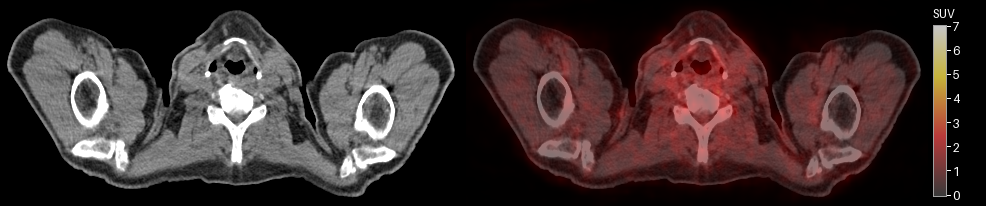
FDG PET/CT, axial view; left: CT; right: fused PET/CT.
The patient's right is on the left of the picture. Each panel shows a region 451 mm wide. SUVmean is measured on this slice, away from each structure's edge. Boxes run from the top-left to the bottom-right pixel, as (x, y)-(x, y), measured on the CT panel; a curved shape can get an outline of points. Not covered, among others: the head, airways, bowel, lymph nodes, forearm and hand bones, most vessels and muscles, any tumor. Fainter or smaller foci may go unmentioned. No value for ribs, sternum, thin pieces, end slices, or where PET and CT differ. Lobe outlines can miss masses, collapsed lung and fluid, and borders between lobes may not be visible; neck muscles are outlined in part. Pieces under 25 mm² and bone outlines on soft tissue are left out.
Level of the middle cervical spine.
Left deep back muscles (part), (244, 125)-(269, 153), SUVmean 1.4. Right deep back muscles (part) (195, 126)-(226, 153): SUVmean 1.4. Left clavicle at (342, 157)-(354, 175). The right clavicle is at (112, 141)-(126, 168), SUVmean 0.7. Left humerus (355, 84)-(393, 141): SUVmean 0.5. The right humerus is at (71, 70)-(107, 127), SUVmean 0.6. Left scapula, (352, 142)-(394, 167), SUVmean 0.7. Right scapula, (73, 133)-(114, 158), SUVmean 0.7. Cervical vertebrae (parts of two levels) (220, 84)-(252, 107) and (222, 99)-(228, 111) and (245, 101)-(252, 111) and outline (262, 105) (265, 107) (264, 117) (249, 123) (242, 133) (239, 144) (241, 161) (231, 160) (233, 136) (224, 124) (211, 123) (208, 107) (218, 108) (231, 124) (239, 125): SUVmean 1.3.